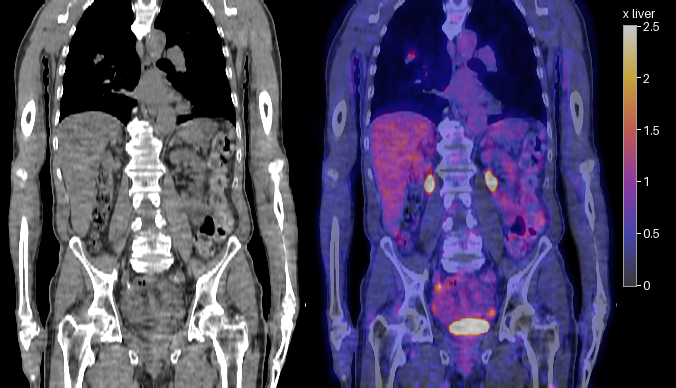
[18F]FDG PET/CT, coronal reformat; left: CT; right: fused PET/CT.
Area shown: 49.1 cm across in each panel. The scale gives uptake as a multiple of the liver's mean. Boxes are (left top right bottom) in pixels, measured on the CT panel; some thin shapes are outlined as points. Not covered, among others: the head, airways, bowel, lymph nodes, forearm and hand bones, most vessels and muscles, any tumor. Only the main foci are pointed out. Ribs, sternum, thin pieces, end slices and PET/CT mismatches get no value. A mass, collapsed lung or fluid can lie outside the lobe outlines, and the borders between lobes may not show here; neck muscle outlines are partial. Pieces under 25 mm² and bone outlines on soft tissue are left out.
The plane lies in the middle of the trunk.
| Structure | Location | Uptake |
|---|---|---|
| left adrenal gland | (169 138 173 146) | - |
| right adrenal gland | (111 131 121 146) | - |
| urinary bladder | (142 322 175 334) | peak above 2.5 times the liver's mean, the top of the scale |
| left kidney | outline 179,147 180,150 192,150 203,163 201,196 195,202 191,202 190,206 188,202 185,202 183,194 188,194 189,197 192,197 191,191 197,190 196,172 193,171 189,162 183,162 182,159 181,162 171,162 170,153 172,150 178,150 | - |
| right kidney | (103 150 112 171) | - |
| liver | (59 113 119 237) | here 1.1 times the whole liver's mean |
| left lower lobe | (167 75 235 124) | mean uptake 0.2 times the liver's |
| right lower lobe | (59 41 139 124) | mean uptake 0.4 times the liver's |
| right middle lobe | (63 69 92 83) | - |
| left upper lobe | (155 0 226 83) | mean uptake 0.2 times the liver's |
| right upper lobe | (66 0 135 68) | mean uptake 0.3 times the liver's |
| stomach | (177 119 217 146) | mean uptake 0.7 times the liver's |
| myocardium | (178 103 188 112) | - |
| left atrium | (137 78 165 102) | mean uptake 0.8 times the liver's |
| aorta | (147 31 165 58) and (156 106 176 134) | mean uptake 0.8 times the liver's |
| left iliac vein | (177 269 184 281) | - |
| pulmonary artery | (167 50 184 68) | - |
| left gluteus medius | (226 253 254 315) | mean uptake 0.3 times the liver's |
| right gluteus medius | (55 250 81 318) | mean uptake 0.4 times the liver's |
| left gluteus minimus | (217 269 234 318) | mean uptake 0.4 times the liver's |
| right gluteus minimus | outline 81,269 84,269 90,278 93,296 90,306 85,312 80,312 79,315 70,315 72,310 78,309 85,293 | mean uptake 0.6 times the liver's |
| left psoas | (163 172 190 259) | mean uptake 0.3 times the liver's |
| left iliopsoas | outline 220,250 225,250 223,259 207,274 196,277 193,274 194,263 209,263 210,260 218,256 | mean uptake 0.3 times the liver's |
| right psoas | (109 175 128 249) | mean uptake 0.4 times the liver's |
| right iliopsoas | (90 257 113 271) | mean uptake 0.3 times the liver's |
| left ilium and acetabulum | outline 232,235 239,241 239,249 228,260 225,268 222,269 215,291 216,303 221,307 222,315 208,315 207,318 200,322 203,340 196,340 195,337 188,340 188,329 196,299 198,278 201,275 206,275 207,272 211,272 221,262 225,256 229,238 | mean uptake 0.3 times the liver's |
| left inferior pubic (ischiopubic) ramus | (170 350 179 362) | - |
| right ilium and acetabulum | outline 71,238 79,238 85,259 95,269 104,272 105,275 112,275 114,272 111,296 115,315 118,319 121,340 105,340 103,337 106,331 105,322 102,318 93,318 92,315 89,315 95,293 92,278 81,260 75,256 71,249 69,243 | mean uptake 0.4 times the liver's |
| right inferior pubic (ischiopubic) ramus | (129 350 137 362) | - |
| sacrum | (132 260 171 271) | mean uptake 0.6 times the liver's |
| left femur | (199 313 247 387) | mean uptake 0.2 times the liver's |
| right femur | (58 316 107 387) | mean uptake 0.3 times the liver's |
| left humerus | (259 91 272 134) and (269 160 282 174) | mean uptake 0.1 times the liver's |
| right humerus | (21 100 34 137) and (18 169 26 177) | mean uptake 0.2 times the liver's |
| left scapula | (223 0 236 15) | - |
| right scapula | (59 0 76 21) | - |
| vertebrae (parts of 8 levels) | (136 0 157 12) and (135 13 153 27) and (133 128 159 143) and (129 147 162 168) and (130 172 159 190) and (133 194 143 209) and (147 194 159 206) and (155 213 165 224) and (131 219 140 227) and (133 235 170 256) | mean uptake 0.6 times the liver's |
| right ribs | (84 0 92 8) and (70 28 74 37) and (62 47 68 55) and (59 66 64 74) and (57 88 62 99) and (55 113 58 124) and (53 138 56 149) and (57 169 61 177) | - |
| left ribs | (204 0 214 15) and (218 28 223 37) and (223 47 228 55) and (226 69 231 77) and (232 94 236 105) and (236 122 240 137) and (237 150 240 162) and (233 178 236 187) | - |
Increased uptake in or close to the left kidney lies at (174 172 185 190); peak above 2.5 times the liver's mean, the top of the scale.
Further areas of uptake in the abdomen or pelvis: (114 175 122 193); peak above 2.5 times the liver's mean, the top of the scale.